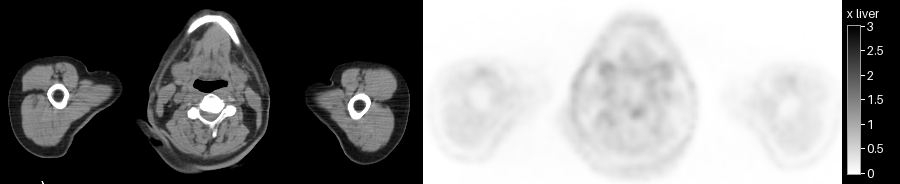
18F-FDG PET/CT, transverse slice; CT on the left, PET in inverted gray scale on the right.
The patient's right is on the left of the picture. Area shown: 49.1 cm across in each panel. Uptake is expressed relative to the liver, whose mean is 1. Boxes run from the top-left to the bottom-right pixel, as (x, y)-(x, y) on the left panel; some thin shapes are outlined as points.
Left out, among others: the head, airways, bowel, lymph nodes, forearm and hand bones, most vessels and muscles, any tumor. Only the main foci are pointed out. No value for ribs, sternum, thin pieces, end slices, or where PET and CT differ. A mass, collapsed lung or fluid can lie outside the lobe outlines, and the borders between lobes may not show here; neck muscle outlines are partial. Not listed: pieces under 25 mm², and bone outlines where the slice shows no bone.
Level of the middle cervical spine.
Outlined structures:
Left humerus: (349, 93)-(370, 118); about 0.2 x liver
Right humerus: (48, 83)-(68, 107); about 0.1 x liver
Cervical vertebrae (parts of two levels): (201, 94)-(222, 111) and (215, 104)-(222, 112) and outline (228, 106) (232, 107) (225, 110) (216, 124) (215, 135) (212, 134) (211, 126) (208, 123) (198, 117) (190, 117) (188, 115) (189, 110) (193, 107) (203, 119) (212, 122) and (221, 108)-(234, 120)